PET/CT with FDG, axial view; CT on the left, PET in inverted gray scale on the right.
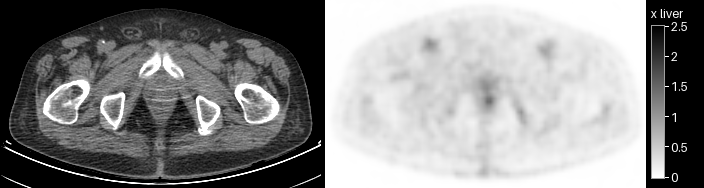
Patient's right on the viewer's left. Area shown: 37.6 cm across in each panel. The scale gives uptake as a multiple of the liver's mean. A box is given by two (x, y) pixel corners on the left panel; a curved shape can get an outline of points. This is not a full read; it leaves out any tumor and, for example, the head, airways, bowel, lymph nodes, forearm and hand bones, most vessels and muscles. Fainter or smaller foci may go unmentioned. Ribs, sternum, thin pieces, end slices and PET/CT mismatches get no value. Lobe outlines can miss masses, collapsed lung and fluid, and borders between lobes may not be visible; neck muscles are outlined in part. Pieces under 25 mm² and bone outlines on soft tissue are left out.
The slice passes through the pelvis.
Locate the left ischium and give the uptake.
At (196, 96)-(219, 135); about 0.3 x liver.
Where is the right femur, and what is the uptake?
At (44, 79)-(89, 123); about 0.2 x liver.
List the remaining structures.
Right femoral artery: (98, 41)-(104, 48)
Right ischium: (100, 93)-(124, 129); about 0.4 x liver
Left gluteus maximus: (173, 127)-(275, 155); about 0.2 x liver
Right pubis: (140, 52)-(160, 77); about 0.6 x liver
Right iliopsoas muscle: (69, 56)-(90, 74); about 0.4 x liver
Right gluteus maximus: (44, 124)-(144, 157); about 0.3 x liver
Left iliopsoas muscle: (236, 60)-(255, 80); about 0.3 x liver
Left pubis: (163, 53)-(182, 79)
Left femur: (235, 83)-(278, 123); about 0.2 x liver